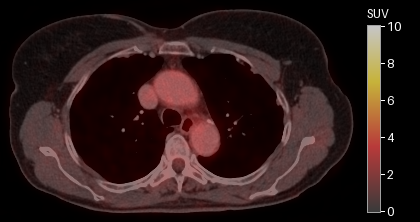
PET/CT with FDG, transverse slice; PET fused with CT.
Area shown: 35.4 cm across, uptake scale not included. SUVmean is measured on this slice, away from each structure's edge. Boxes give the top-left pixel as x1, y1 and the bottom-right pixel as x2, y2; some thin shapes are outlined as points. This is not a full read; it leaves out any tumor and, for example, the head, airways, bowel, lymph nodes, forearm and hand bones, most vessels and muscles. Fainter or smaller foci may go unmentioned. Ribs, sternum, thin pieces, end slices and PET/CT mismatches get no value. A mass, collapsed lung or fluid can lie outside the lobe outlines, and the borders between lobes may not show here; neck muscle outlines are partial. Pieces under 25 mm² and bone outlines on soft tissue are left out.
The slice passes through the chest.
Outlined structures:
- Left lower lobe: x1=199 y1=155 x2=267 y2=177; SUVmean 0.6
- Right lower lobe: x1=94 y1=161 x2=158 y2=183
- Left upper lobe: x1=185 y1=55 x2=283 y2=157; SUVmean 0.5
- Right upper lobe: x1=70 y1=55 x2=170 y2=168; SUVmean 0.6
- Aorta: x1=154 y1=70 x2=198 y2=104 and x1=190 y1=122 x2=219 y2=155; SUVmean 2.2
- Left deep back muscles: x1=184 y1=179 x2=206 y2=192
- Right deep back muscles: x1=151 y1=179 x2=175 y2=195; SUVmean 1.1
- Left scapula: outline 309,136 314,138 313,142 302,148 295,165 279,179 276,184 276,192 251,197 252,194 269,188 293,164 302,140
- Right scapula: outline 41,147 52,149 61,167 70,176 82,185 89,187 102,198 95,199 88,189 71,180 61,170 56,159 51,155 44,154 40,150
- Sternum: x1=160 y1=42 x2=190 y2=54
- Vertebrae (parts of two levels): x1=165 y1=135 x2=189 y2=157 and x1=151 y1=156 x2=175 y2=186 and x1=182 y1=156 x2=206 y2=183 and x1=176 y1=176 x2=183 y2=189
- Right ribs: x1=108 y1=46 x2=140 y2=58 and x1=67 y1=78 x2=86 y2=106 and x1=65 y1=133 x2=78 y2=163 and outline 163,156 166,161 164,166 144,186 117,192 99,185 99,181 126,184 143,178 160,163
- Left ribs: x1=224 y1=50 x2=250 y2=64 and x1=277 y1=90 x2=287 y2=112 and x1=282 y1=122 x2=290 y2=144 and outline 192,155 203,168 220,178 243,178 264,165 266,168 258,177 243,185 222,183 207,179 192,164